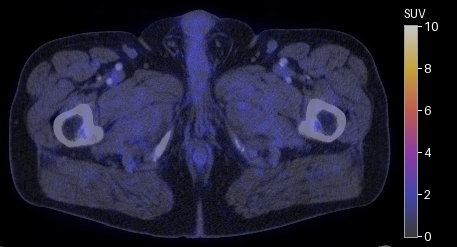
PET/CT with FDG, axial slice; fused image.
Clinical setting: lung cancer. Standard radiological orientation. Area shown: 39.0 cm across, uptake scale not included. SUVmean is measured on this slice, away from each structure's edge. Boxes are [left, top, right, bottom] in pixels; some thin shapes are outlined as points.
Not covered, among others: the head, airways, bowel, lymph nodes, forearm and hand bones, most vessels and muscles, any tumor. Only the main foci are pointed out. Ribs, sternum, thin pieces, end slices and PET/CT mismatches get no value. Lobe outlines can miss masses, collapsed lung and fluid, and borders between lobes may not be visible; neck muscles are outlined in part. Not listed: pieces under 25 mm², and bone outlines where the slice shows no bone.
Pelvis.
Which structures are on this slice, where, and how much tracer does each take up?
Structures:
Left gluteus maximus: [230, 154, 356, 215]; SUVmean 0.5
Right gluteus maximus: [43, 159, 170, 216]; SUVmean 0.6
Left ischium: [234, 139, 243, 150]
Right inferior pubic (ischiopubic) ramus and ischium: [153, 131, 170, 161]
Left femur: [297, 98, 345, 141]; SUVmean 0.9
Right femur: [54, 103, 103, 146]; SUVmean 0.9